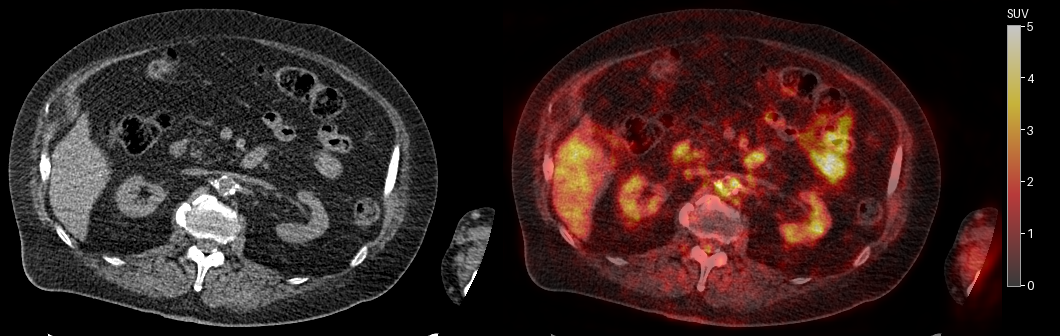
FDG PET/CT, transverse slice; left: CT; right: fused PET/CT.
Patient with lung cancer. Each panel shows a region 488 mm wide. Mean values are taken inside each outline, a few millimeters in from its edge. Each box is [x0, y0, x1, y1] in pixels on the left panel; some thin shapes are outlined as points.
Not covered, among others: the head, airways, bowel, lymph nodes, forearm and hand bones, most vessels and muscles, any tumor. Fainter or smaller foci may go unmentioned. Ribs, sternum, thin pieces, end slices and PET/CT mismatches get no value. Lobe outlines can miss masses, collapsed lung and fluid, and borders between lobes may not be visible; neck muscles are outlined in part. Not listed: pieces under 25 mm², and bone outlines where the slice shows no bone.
Abdominal level.
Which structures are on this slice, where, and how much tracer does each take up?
On this slice:
Left kidney: [276, 191, 327, 242]; SUVmean about 2.7
Right kidney: [114, 175, 166, 216]; SUVmean about 2.4
Liver: [48, 115, 109, 239]; SUVmean about 2.5
Pancreas: [191, 149, 201, 156] and [198, 138, 210, 144]
Aorta: [215, 175, 235, 194]; SUVmean about 3.0
Inferior vena cava: [187, 168, 203, 174]
Left deep back muscles: [207, 265, 275, 307]; SUVmean about 0.9
Right deep back muscles: [116, 259, 192, 294]; SUVmean about 1.0
Left psoas: [236, 237, 241, 248]
Right psoas: [171, 226, 181, 241]
Vertebrae (parts of two levels): [201, 202, 235, 216] and [185, 246, 195, 258] and [193, 249, 217, 290] and [218, 252, 223, 264]
Right ribs: [41, 154, 49, 179] and [56, 226, 70, 245] and [104, 257, 123, 264]
Left ribs: [385, 162, 397, 191] and [352, 246, 366, 264] and [290, 279, 307, 282]
There is also increased uptake at [320, 155, 333, 173] (peak over SUV 5, where the scale ends), outside the named organs.